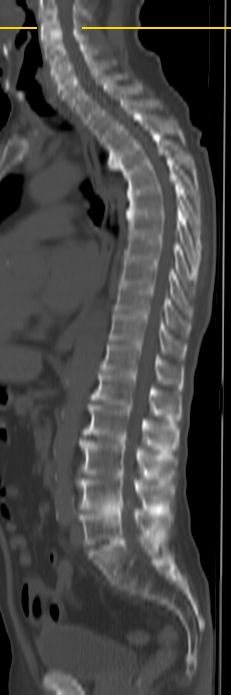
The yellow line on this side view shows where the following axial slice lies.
The line runs through the body of C3.
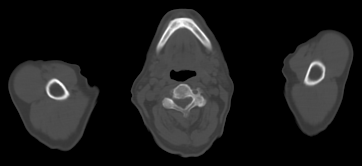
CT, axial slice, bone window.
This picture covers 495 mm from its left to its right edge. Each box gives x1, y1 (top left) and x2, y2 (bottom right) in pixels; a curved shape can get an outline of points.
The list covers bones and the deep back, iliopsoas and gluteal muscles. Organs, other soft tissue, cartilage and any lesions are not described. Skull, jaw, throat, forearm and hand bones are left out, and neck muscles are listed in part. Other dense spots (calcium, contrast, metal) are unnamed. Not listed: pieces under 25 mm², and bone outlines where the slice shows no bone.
The C3 vertebra is at x1=165 y1=84 x2=205 y2=116. Part of C4: x1=162 y1=98 x2=172 y2=106. The left humerus is at x1=304 y1=59 x2=325 y2=86. The right humerus is at x1=45 y1=78 x2=69 y2=100.